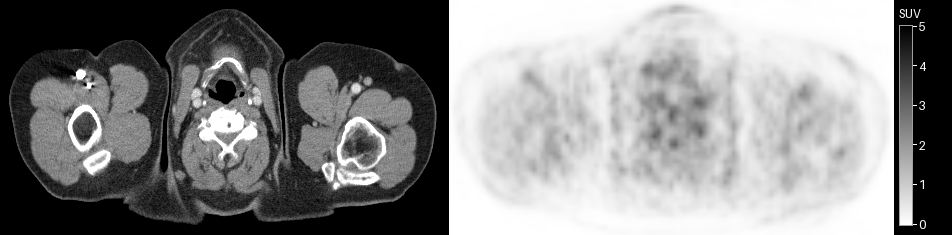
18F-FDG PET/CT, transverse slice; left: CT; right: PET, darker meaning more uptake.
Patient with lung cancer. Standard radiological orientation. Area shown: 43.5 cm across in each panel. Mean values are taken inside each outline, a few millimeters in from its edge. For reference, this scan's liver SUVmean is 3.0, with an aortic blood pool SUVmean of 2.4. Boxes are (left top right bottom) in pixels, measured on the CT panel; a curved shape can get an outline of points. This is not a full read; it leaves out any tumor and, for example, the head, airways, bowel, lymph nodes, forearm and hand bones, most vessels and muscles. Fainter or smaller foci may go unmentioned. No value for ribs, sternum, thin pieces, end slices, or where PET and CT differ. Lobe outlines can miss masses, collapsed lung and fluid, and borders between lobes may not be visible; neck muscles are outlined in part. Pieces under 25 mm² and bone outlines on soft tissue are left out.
Level of the middle cervical spine.
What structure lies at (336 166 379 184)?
Left scapula, SUVmean 1.0.
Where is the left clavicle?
At (322 163 335 181).
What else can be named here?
Right humerus: (68 105 101 152); SUVmean 1.1
Right scapula: (84 150 110 173); SUVmean 1.4
Left humerus: (337 116 385 170); SUVmean 1.0
Cervical vertebrae (parts of two levels): outline 220,109 242,117 236,130 214,129 217,139 227,146 241,132 256,131 256,136 251,139 241,137 233,144 231,150 236,154 226,153 222,157 218,155 223,148 216,139 200,137 204,130 202,125 200,127 201,118 205,120 205,127 210,128 212,124 207,120 and (244 123 254 131); SUVmean 2.1